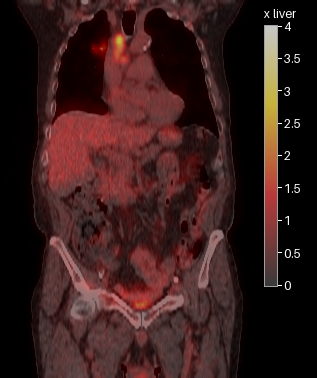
[18F]FDG PET/CT, coronal slice; fused image.
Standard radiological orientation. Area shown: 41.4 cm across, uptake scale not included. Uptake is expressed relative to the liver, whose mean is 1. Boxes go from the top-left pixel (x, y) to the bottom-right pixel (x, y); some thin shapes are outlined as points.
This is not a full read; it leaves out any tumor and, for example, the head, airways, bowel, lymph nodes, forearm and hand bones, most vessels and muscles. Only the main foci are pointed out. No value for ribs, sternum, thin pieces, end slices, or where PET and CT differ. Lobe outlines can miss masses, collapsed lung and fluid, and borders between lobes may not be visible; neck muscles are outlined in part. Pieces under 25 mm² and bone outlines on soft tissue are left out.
The plane lies in the middle of the trunk.
Urinary bladder at (135, 297) to (149, 308). Liver (48, 112) to (155, 196): here 1.0 times the whole liver's mean. The left lower lobe is at (178, 116) to (218, 133). The right lower lobe is at (55, 112) to (59, 118). Right middle lobe (56, 84) to (106, 111): mean uptake 0.3 times the liver's. Left upper lobe, (145, 9) to (212, 115), mean uptake 0.2 times the liver's. Right upper lobe (58, 12) to (107, 90): mean uptake 0.2 times the liver's. Pancreas, (109, 162) to (131, 193) and (139, 144) to (160, 161), mean uptake 0.6 times the liver's. The stomach is at (158, 131) to (181, 146), mean uptake 0.8 times the liver's. Myocardium: outline (161, 87) (163, 87) (164, 91) (172, 91) (173, 94) (177, 94) (183, 103) (182, 115) (173, 124) (152, 124) (145, 115) (145, 112) (147, 112) (147, 115) (153, 116) (154, 119) (169, 119) (170, 116) (174, 115) (177, 108) (175, 100) (171, 96) (156, 96) (156, 91) (160, 91). Right atrium (106, 91) to (140, 121): mean uptake 0.7 times the liver's. Left ventricle, (142, 94) to (176, 118), mean uptake 0.7 times the liver's. The aorta is at (129, 34) to (149, 52) and (123, 81) to (143, 99), mean uptake 0.7 times the liver's. Left external iliac artery at (173, 278) to (177, 283). Right iliac artery at (98, 272) to (103, 277). The left external iliac or femoral vein is at (172, 281) to (179, 293). Right iliac or femoral vein: (101, 278) to (107, 290). Inferior vena cava at (111, 116) to (120, 121). Portal and splenic vein, (102, 144) to (132, 165) and (138, 162) to (141, 165), mean uptake 0.8 times the liver's. Pulmonary artery, (126, 56) to (152, 80), mean uptake 0.7 times the liver's. Left gluteus medius at (218, 256) to (229, 290). Right gluteus medius, (41, 262) to (55, 302), mean uptake 0.4 times the liver's. The left gluteus minimus is at (210, 250) to (221, 296), mean uptake 0.3 times the liver's. Right gluteus minimus, (55, 253) to (67, 299), mean uptake 0.4 times the liver's. The left iliopsoas is at (181, 247) to (207, 321), mean uptake 0.4 times the liver's. Right iliopsoas (75, 262) to (99, 290) and (74, 322) to (85, 336): mean uptake 0.5 times the liver's. Left pubic bone, outline (166, 297) (182, 297) (181, 305) (176, 305) (175, 308) (164, 308) (149, 322) (147, 327) (143, 327) (142, 312) (151, 309) (152, 306) (156, 306) (157, 303) (163, 303), mean uptake 0.6 times the liver's. Left ilium outline (213, 231) (221, 231) (221, 240) (218, 240) (215, 244) (209, 259) (207, 283) (205, 286) (199, 286) (200, 272) (203, 268) (203, 262) (208, 252): mean uptake 0.5 times the liver's. Right ilium, acetabulum and pubic bone, outline (51, 237) (59, 237) (89, 291) (99, 291) (100, 287) (101, 291) (105, 291) (106, 294) (114, 294) (130, 309) (138, 312) (140, 316) (138, 327) (134, 327) (119, 308) (98, 308) (92, 296) (91, 299) (90, 296) (85, 296) (84, 293) (77, 290) (61, 253) (55, 246) (51, 246), mean uptake 0.7 times the liver's. Left clavicle: (170, 0) to (177, 2). The right clavicle is at (81, 0) to (87, 2). Right femur (71, 294) to (94, 318): mean uptake 0.3 times the liver's. Vertebra: (129, 0) to (134, 2). The right ribs are at (83, 16) to (92, 21) and (60, 44) to (66, 52) and (54, 62) to (59, 71) and (53, 81) to (57, 90) and (51, 103) to (55, 115) and (45, 128) to (50, 140) and (41, 150) to (47, 165). Left ribs at (167, 12) to (179, 18) and (185, 22) to (192, 30) and (197, 41) to (202, 49) and (201, 59) to (206, 68) and (206, 78) to (210, 86) and (209, 97) to (215, 105).
A focus of increased uptake lies in the chest, right of the midline, at (114, 34) to (127, 61); peak uptake 2.9 times the liver's mean. Focal uptake in the right lung field, in or next to the right upper lobe, at (98, 44) to (105, 52): peak uptake 1.8 times the liver's mean.